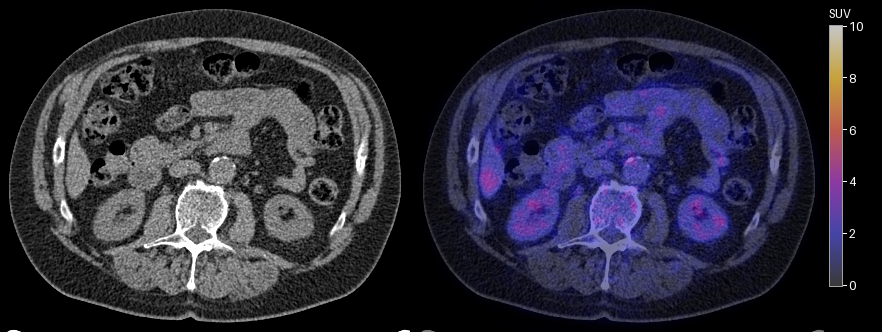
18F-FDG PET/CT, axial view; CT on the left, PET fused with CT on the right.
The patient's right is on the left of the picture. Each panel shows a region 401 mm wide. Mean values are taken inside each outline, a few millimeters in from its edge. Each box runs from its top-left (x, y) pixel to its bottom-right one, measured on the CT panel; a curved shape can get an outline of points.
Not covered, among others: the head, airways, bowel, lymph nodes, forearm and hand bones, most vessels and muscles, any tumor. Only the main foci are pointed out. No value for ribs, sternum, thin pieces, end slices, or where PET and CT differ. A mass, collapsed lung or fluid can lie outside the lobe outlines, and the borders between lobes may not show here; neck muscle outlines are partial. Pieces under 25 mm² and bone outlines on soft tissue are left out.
Abdomen.
Outlined structures:
- Left kidney: (264, 194) to (313, 241); SUVmean about 2.5
- Right kidney: (93, 189) to (144, 239); SUVmean about 2.7
- Liver: (65, 133) to (89, 198); SUVmean about 2.0
- Pancreas: (148, 139) to (199, 162); SUVmean about 1.6
- Aorta: (208, 157) to (235, 182); SUVmean about 2.2
- Inferior vena cava: (170, 160) to (199, 176); SUVmean about 1.8
- Left deep back muscles: (199, 254) to (272, 298); SUVmean about 0.8
- Right deep back muscles: (117, 248) to (187, 290); SUVmean about 0.7
- Left psoas: (228, 196) to (253, 242); SUVmean about 1.0
- Right psoas: (145, 196) to (170, 235); SUVmean about 0.9
- Vertebra: outline (197, 182) (215, 186) (223, 194) (227, 213) (215, 229) (215, 238) (230, 248) (200, 250) (193, 265) (193, 289) (188, 289) (193, 267) (190, 249) (164, 242) (150, 247) (145, 245) (176, 232) (177, 200) (185, 188) (198, 186); SUVmean about 2.3
- Right ribs: (54, 139) to (64, 162) and (60, 199) to (72, 218)
- Left ribs: (357, 151) to (366, 172) and (331, 213) to (344, 233)